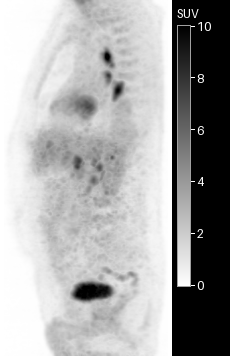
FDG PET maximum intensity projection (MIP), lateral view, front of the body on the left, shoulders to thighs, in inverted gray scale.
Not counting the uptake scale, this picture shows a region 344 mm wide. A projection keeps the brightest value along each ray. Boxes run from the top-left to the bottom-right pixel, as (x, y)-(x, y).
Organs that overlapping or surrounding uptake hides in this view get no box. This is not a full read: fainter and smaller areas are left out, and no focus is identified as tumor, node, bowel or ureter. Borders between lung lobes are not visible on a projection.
[{"structure": "heart", "location": "(43, 77)-(109, 134)", "uptake": "SUV up to 7.2 here"}, {"structure": "bladder", "location": "(67, 278)-(115, 305)", "uptake": "peak above the display maximum of SUV 10"}, {"structure": "kidney region", "location": "(93, 142)-(130, 209)", "uptake": "SUV up to 6.4 here"}]
Focal uptake at the level of the chest, at (99, 47)-(114, 69): peak above the display maximum of SUV 10. A focus of increased uptake lies at the level of the chest, at (110, 79)-(124, 102); SUV up to 9.9 here. There is a focus of increased uptake at the level of the chest (SUV up to 7.8 here), at (101, 70)-(112, 86). There is a focus of increased uptake at the level of the lower neck (SUV up to 5.0 here), at (74, 0)-(91, 8).
Further areas of uptake project over the abdomen or pelvis at (70, 154)-(84, 178), (89, 146)-(102, 167) and (85, 174)-(98, 192); brightest of these: SUV up to 7.5 here.